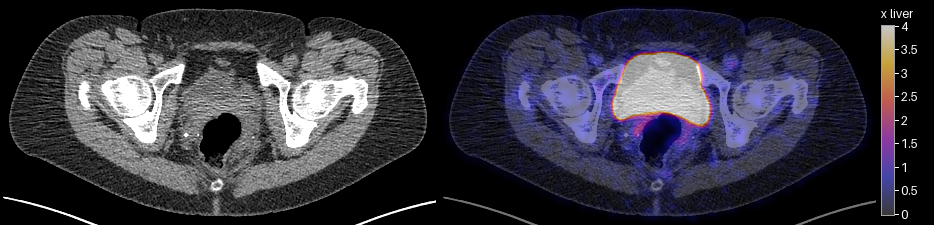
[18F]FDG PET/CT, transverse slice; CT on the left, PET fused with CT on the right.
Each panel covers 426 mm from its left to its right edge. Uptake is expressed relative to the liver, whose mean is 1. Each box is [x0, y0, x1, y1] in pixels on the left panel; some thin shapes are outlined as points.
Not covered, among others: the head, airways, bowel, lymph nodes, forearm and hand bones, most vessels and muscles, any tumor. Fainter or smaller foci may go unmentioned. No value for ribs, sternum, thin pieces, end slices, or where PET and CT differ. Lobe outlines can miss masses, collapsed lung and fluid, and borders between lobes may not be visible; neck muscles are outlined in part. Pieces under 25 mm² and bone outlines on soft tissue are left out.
Pelvis.
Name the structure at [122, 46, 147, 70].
Right iliopsoas muscle, about 0.2 x liver.
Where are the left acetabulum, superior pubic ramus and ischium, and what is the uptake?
Outline 259,63 290,81 285,102 292,114 296,111 297,115 299,112 315,118 316,127 299,147 286,145 280,94 274,85 263,85 264,75; about 0.6 x liver.
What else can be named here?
Right femur: [97, 75, 150, 116] and [79, 81, 90, 109]; about 0.5 x liver
Right gluteus medius: [65, 61, 84, 107]
Right acetabulum, superior pubic ramus and ischium: outline 179,65 183,66 179,78 162,94 156,137 151,144 143,142 123,120 128,115 150,111 154,107 155,92 149,78; about 0.7 x liver
Left gluteus maximus: outline 357,115 367,117 367,127 355,144 335,161 284,184 253,193 242,194 237,190 240,177 248,169 304,154; about 0.2 x liver
Bladder: [184, 68, 260, 108]; peak above the display maximum of 4 x liver
Left femoral artery: [291, 55, 298, 64]
Left femoral vein: [283, 55, 293, 67]
Right femoral vein: [154, 55, 162, 64]
Right gluteus maximus: outline 72,109 104,126 140,154 188,169 194,177 194,190 185,193 166,187 98,153 72,128 69,120; about 0.2 x liver
Left femur: [293, 77, 367, 120]; about 0.4 x liver
Left iliopsoas muscle: [302, 51, 331, 74]; about 0.2 x liver
Right femoral artery: [149, 54, 154, 59]
Coccyx or lowest sacrum: [211, 180, 222, 190]
On PET there is increased uptake at [172, 52, 270, 126], in or next to the bladder (peak above the display maximum of 4 x liver). The bladder's area of uptake on PET is larger than its outline on the CT.